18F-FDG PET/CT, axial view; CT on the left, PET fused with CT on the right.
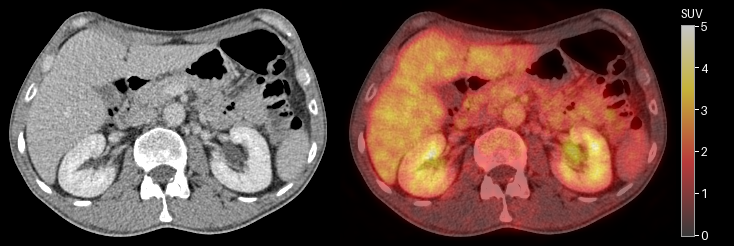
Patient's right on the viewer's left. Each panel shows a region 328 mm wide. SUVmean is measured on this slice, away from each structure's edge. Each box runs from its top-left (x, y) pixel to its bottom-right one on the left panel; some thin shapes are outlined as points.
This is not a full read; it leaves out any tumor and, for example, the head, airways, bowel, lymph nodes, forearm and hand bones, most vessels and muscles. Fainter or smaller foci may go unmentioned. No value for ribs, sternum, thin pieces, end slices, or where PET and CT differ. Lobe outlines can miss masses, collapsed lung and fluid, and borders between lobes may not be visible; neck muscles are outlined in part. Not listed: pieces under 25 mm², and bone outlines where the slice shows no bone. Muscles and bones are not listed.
Abdomen.
The gallbladder is at (95, 84) to (116, 103), SUVmean 1.4. The left kidney is at (211, 127) to (271, 192), SUVmean 2.9. Right kidney, (58, 134) to (114, 197), SUVmean 2.9. Liver outline (86, 30) (119, 39) (128, 50) (134, 44) (152, 47) (213, 44) (213, 47) (181, 69) (168, 70) (151, 78) (132, 73) (95, 86) (94, 90) (104, 101) (107, 117) (101, 126) (62, 153) (54, 170) (53, 183) (48, 183) (40, 177) (29, 155) (26, 141) (29, 110) (61, 47) (75, 34): SUVmean 2.7. Pancreas (135, 74) to (208, 104): SUVmean 2.1. The spleen is at (277, 130) to (307, 180), SUVmean 1.7. Stomach, (177, 47) to (234, 86), SUVmean 0.5. Aorta, (163, 102) to (185, 124), SUVmean 2.4. Inferior vena cava (128, 107) to (156, 126): SUVmean 1.6. The portal and splenic vein is at (166, 85) to (185, 95).
On PET there is increased uptake at (89, 152) to (94, 157), in or next to the right kidney (peak SUV 4.6 in this picture).